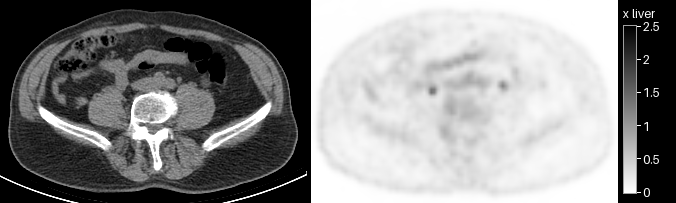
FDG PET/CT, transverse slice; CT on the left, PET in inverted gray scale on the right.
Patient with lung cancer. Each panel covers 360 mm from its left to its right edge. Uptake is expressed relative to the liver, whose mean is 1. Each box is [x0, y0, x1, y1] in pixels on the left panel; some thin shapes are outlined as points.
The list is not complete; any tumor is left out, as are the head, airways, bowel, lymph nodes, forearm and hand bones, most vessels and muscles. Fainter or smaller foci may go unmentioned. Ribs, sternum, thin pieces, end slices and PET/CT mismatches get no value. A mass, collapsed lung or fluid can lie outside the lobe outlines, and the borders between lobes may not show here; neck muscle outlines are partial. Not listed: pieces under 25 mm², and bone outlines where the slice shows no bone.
Lower abdomen, at the iliac crests.
Structures:
Left common iliac artery: [164, 78, 174, 88]
Right common iliac artery: [154, 72, 164, 83]
Left deep back muscles: [161, 140, 203, 177]; mean uptake 0.3 times the liver's
Right deep back muscles: [109, 142, 150, 179]; mean uptake 0.3 times the liver's
Right gluteus medius: [61, 134, 86, 144]
Left psoas: [176, 85, 212, 126]; mean uptake 0.2 times the liver's
Right psoas: [88, 90, 125, 127]; mean uptake 0.3 times the liver's
Left ilium: outline 268,103 270,107 263,118 215,147 205,149 203,145 211,136 245,121; mean uptake 0.4 times the liver's
Right ilium: outline 40,108 65,123 100,135 109,143 107,148 53,125 41,116
Vertebra: [126, 93, 173, 169]; mean uptake 0.6 times the liver's